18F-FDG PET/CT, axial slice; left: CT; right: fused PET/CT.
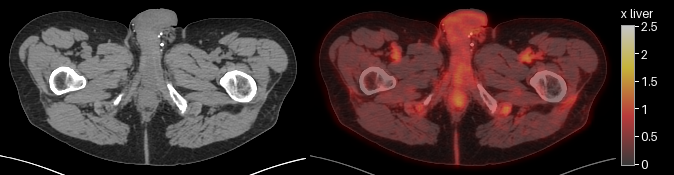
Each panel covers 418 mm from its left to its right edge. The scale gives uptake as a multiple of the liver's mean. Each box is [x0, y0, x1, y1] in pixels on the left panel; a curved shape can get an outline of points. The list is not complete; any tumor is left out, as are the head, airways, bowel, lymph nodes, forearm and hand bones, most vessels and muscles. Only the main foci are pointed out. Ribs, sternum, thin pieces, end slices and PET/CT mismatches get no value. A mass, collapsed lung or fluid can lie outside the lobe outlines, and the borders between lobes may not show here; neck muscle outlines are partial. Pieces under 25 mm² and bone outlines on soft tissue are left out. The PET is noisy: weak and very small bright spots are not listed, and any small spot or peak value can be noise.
The slice passes through the pelvis.
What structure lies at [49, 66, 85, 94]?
Right femur, about 0.4 x liver.
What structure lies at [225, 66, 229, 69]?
Left iliopsoas muscle.
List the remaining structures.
Right gluteus maximus: [46, 103, 126, 143]; about 0.3 x liver
Left femur: [220, 70, 256, 102]; about 0.3 x liver
Left gluteus maximus: [170, 109, 255, 146]; about 0.3 x liver
Left ischium: [167, 83, 186, 112]; about 0.5 x liver
Right ischium: [114, 94, 122, 104]